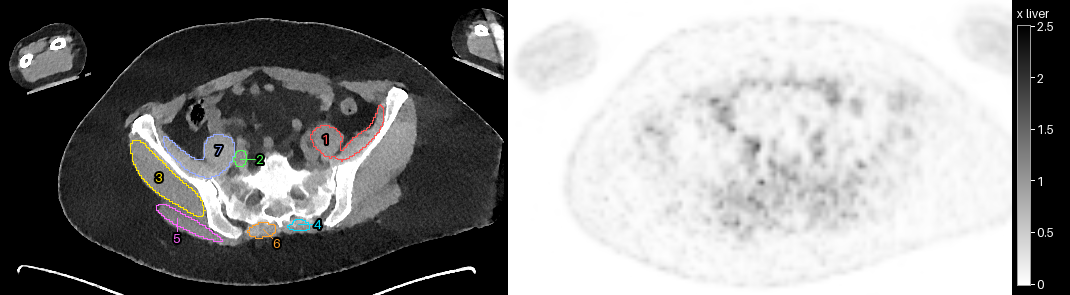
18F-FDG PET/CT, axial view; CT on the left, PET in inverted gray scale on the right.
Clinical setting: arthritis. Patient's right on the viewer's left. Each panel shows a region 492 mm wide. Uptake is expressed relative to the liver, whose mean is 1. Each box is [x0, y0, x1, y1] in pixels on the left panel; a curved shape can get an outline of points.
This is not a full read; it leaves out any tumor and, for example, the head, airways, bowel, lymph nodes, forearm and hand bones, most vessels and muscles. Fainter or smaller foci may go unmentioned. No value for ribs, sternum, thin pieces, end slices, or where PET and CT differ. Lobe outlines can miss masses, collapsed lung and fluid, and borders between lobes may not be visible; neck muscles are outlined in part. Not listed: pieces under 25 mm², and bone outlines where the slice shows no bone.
The slice passes through the pelvis.
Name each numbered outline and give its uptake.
1: left iliopsoas muscle, about 0.2 x liver
2: right iliac vein
3: right gluteus medius, about 0.2 x liver
4: left paraspinal muscles
5: right gluteus maximus, about 0.2 x liver
6: right paraspinal muscles, about 0.3 x liver
7: right iliopsoas muscle, about 0.1 x liver
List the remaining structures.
Left iliac artery: [304, 131, 311, 139]
Right iliac artery: [236, 137, 246, 149]
Left iliac vein: [304, 148, 317, 159]
Left gluteus maximus: [352, 185, 399, 221]; about 0.2 x liver
Left gluteus medius: [353, 108, 414, 198]; about 0.2 x liver
Left iliac bone: outline 393,87 404,90 407,98 399,106 389,129 356,169 349,214 328,226 325,222 336,206 337,167 356,161 379,134 385,121 386,98; about 0.5 x liver
Right iliac bone: outline 147,113 152,116 161,146 175,163 193,178 212,181 221,214 238,231 235,238 225,237 211,229 198,188 171,168 146,140 132,132 133,121; about 0.5 x liver
Sacrum: [214, 155, 335, 226]; about 0.5 x liver